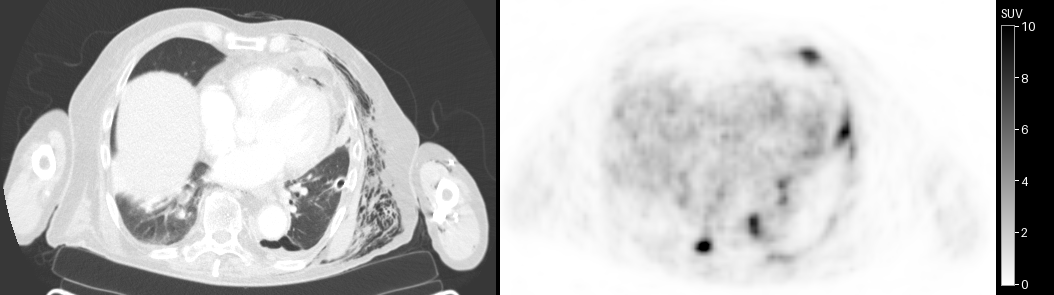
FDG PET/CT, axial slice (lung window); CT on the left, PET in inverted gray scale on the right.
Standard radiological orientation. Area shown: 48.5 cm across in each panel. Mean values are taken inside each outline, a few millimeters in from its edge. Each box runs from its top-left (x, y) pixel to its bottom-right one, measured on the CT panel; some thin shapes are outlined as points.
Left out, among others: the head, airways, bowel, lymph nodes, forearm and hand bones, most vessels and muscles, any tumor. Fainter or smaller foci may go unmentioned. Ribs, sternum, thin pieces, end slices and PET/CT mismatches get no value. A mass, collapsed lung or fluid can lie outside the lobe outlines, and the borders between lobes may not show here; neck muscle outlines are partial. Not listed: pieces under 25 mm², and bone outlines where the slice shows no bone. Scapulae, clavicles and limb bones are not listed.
Lower chest and upper abdomen.
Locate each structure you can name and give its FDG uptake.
Liver, (114, 74) to (199, 196), SUVmean about 2.1. Left lower lobe, (288, 151) to (348, 248) and (286, 246) to (299, 250), SUVmean about 0.7, well below the liver. Right lower lobe outline (197, 162) (208, 166) (202, 175) (207, 187) (200, 195) (196, 219) (187, 234) (168, 245) (144, 244) (135, 239) (121, 219) (115, 195) (126, 195) (134, 202) (140, 202) (143, 208) (155, 202) (153, 212) (158, 218) (182, 219) (188, 214) (189, 207) (195, 204) (194, 178) (189, 174): SUVmean about 0.8, well below the liver. Right middle lobe, (129, 37) to (225, 85) and (111, 114) to (116, 154), SUVmean about 0.3, well below the liver. The left upper lobe is at (334, 145) to (347, 151). Myocardium outline (300, 85) (317, 86) (330, 95) (333, 128) (327, 150) (319, 161) (303, 170) (294, 170) (288, 163) (307, 154) (320, 136) (323, 111) (317, 98) (304, 94) (287, 113) (274, 121) (258, 115) (278, 97): SUVmean about 2.5, above the liver. Left atrium (217, 140) to (287, 187): SUVmean about 1.9, similar to the liver. Right atrium, (198, 85) to (236, 154), SUVmean about 1.9, similar to the liver. Left ventricle (254, 95) to (322, 162): SUVmean about 2.3, similar to the liver. Right ventricle, (229, 65) to (300, 116), SUVmean about 1.4, below the liver. The aorta is at (260, 205) to (287, 239), SUVmean about 2.0, similar to the liver. The left deep back muscles are at (221, 257) to (267, 276), SUVmean about 0.7. The right deep back muscles are at (175, 254) to (213, 271), SUVmean about 1.1. The sternum is at (227, 34) to (263, 49). The vertebrae (parts of two levels) are at (184, 194) to (253, 265) and (212, 259) to (219, 276), SUVmean about 1.8 outside the focus. The right ribs are at (117, 63) to (133, 91) and (103, 111) to (113, 130) and (101, 145) to (110, 168) and (107, 194) to (119, 228) and (150, 248) to (176, 258). The left ribs are at (349, 102) to (356, 125) and (354, 142) to (360, 159) and (345, 171) to (356, 190) and (331, 208) to (344, 236) and (274, 260) to (303, 269).
Focal uptake in the spine, at (194, 237) to (212, 253): peak over SUV 10, where the scale ends. Focal uptake in the chest, left of the midline, next to the left lower lobe and a left rib, at (339, 112) to (353, 160): peak over SUV 10, where the scale ends. There is a focus of increased uptake in the lower chest or upper abdomen, left of the midline, next to the aorta (peak SUV 8.8 in this picture), at (247, 213) to (262, 238). A focus of increased uptake lies in the lower chest or upper abdomen, left of the midline, at (299, 49) to (319, 63); peak SUV 8.2 in this picture. A focus of increased uptake lies in the chest, left of the midline, next to the left lower lobe, at (279, 180) to (291, 205); peak SUV 6.2 in this picture.